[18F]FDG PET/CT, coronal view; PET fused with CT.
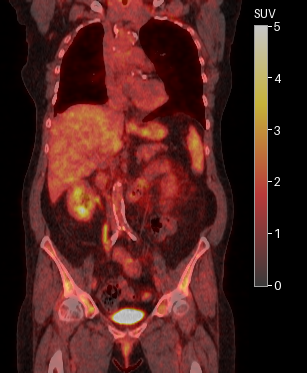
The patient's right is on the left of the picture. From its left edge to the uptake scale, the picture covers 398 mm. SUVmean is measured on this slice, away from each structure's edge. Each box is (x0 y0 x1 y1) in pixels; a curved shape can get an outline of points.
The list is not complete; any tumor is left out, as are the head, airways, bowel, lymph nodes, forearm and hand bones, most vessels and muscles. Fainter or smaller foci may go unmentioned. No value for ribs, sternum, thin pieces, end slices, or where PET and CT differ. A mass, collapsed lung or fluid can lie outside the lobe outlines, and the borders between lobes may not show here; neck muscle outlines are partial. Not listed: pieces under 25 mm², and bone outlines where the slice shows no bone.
The plane lies in the middle of the trunk.
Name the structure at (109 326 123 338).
Right pubic bone.
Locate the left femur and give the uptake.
At (173 300 188 316) and (190 360 200 372); SUVmean 0.8.
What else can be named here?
Left hip bone: outline 201,236 204,236 208,246 192,266 188,286 186,287 188,293 177,297 169,307 167,314 163,316 152,314 161,296 172,291 177,286 182,272 189,265 195,254; SUVmean 2.0
Myocardium: outline 148,79 157,79 163,82 167,98 159,108 145,111 137,108 135,101 140,105 152,105 160,98 157,86 147,81; SUVmean 1.5
Left thyroid lobe: (124 4 135 20); SUVmean 1.4
Right common iliac artery: (118 225 120 230)
Right ilium and acetabulum: outline 46,234 55,254 66,268 73,282 81,291 87,292 94,302 97,312 92,318 85,316 85,309 82,305 75,301 67,301 63,293 60,270 52,257 40,245 42,238; SUVmean 2.1
Right iliac artery: (105 231 117 254) and (92 277 94 280)
Left pubic bone: (128 322 145 336)
Right ribs: (89 19 98 23) and (76 24 81 31) and (64 36 69 42) and (59 51 62 57) and (55 66 59 72) and (54 82 58 91) and (52 94 56 104) and (46 118 49 126) and (45 144 47 151)
Left common iliac artery: (121 223 139 241)
Aorta: (111 178 123 222) and (115 34 134 55); SUVmean 1.8
Right lower lobe: (54 90 106 115); SUVmean 0.5
Left clavicle: (153 0 162 6)
Right thyroid lobe: (113 6 123 18); SUVmean 1.4
Right kidney: (67 180 94 220); SUVmean 2.6
Left kidney: (159 174 177 211)
Liver: (48 105 122 201); SUVmean 2.2
Portal and splenic vein: (137 156 141 162)
Stomach: (130 122 167 140); SUVmean 2.5
Right middle lobe: (58 67 105 93); SUVmean 0.6
Left ribs: (154 17 166 20) and (175 21 181 25) and (187 28 193 35) and (194 41 200 48) and (199 58 203 65) and (201 73 205 81) and (203 96 206 106) and (206 120 208 128) and (205 146 208 153)
Left atrium: (126 75 144 98) and (120 79 125 81); SUVmean 1.5
Right upper lobe: (60 22 103 70); SUVmean 0.5
Right iliopsoas: (58 253 92 290) and (62 326 69 338); SUVmean 0.9
Left ventricle: (135 82 159 104); SUVmean 1.5
Left gluteus medius: (200 251 214 299); SUVmean 1.1
Left external iliac vein: (154 279 159 291)
Right external iliac vein: (92 279 95 288)
Right common iliac vein: (111 227 114 231)
Left lower lobe: (143 94 204 126); SUVmean 0.5
Left iliac artery: (154 274 157 280)
Urinary bladder: (109 309 142 323); peak above SUV 5, the top of the scale
Pulmonary artery: (121 47 143 63); SUVmean 1.6
Right femur: (58 300 82 321) and (48 349 62 372); SUVmean 1.0
Left upper lobe: (140 21 202 100); SUVmean 0.5
Right gluteus medius: (32 257 50 310); SUVmean 0.8
Left common iliac vein: (120 231 123 233)
Left iliopsoas: outline 194,244 196,244 194,254 174,286 170,290 162,290 154,269 154,251 160,255 167,269 170,270 186,256 and (179 311 195 333); SUVmean 0.9
Right atrium: (105 77 125 104); SUVmean 1.6
Inferior vena cava: (109 101 122 117) and (106 199 114 222) and (100 152 108 166)
Right clavicle: (91 0 101 12)
Left gluteus minimus: (190 264 202 305); SUVmean 0.9
Right gluteus minimus: (49 259 59 299); SUVmean 0.9
Spleen: (187 127 202 173); SUVmean 2.5
Pancreas: (138 142 166 160); SUVmean 1.6
Increased uptake in or close to the right kidney lies at (78 208 84 213); peak above SUV 5, the top of the scale.